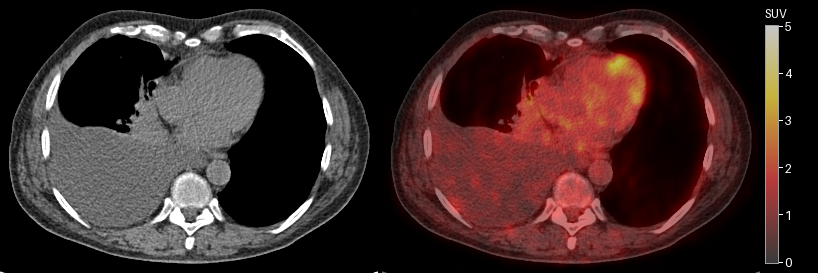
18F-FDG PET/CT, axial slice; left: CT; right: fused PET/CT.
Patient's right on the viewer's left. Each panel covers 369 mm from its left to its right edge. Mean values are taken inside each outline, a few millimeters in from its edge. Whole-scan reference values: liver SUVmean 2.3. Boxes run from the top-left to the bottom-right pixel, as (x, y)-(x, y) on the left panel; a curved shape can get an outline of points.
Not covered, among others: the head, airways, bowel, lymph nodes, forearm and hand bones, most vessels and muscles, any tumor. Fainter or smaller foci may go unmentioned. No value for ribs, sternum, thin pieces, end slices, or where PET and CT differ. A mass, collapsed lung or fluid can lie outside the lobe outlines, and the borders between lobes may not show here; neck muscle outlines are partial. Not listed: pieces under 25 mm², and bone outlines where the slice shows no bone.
Thoracic level.
| Structure | Location | Uptake |
|---|---|---|
| lower lobe of the left lung | (218, 83)-(325, 225) | mean SUV 0.3, well below the liver |
| lower lobe of the right lung | (59, 40)-(162, 130) | mean SUV 0.4, well below the liver |
| middle lobe of the right lung | outline (116, 35) (154, 44) (169, 67) (162, 71) (102, 40) | mean SUV 0.5, well below the liver |
| upper lobe of the left lung | outline (255, 34) (286, 44) (306, 61) (314, 78) (314, 82) (301, 82) (290, 88) (270, 103) (257, 119) (267, 91) (266, 63) (252, 51) (227, 47) (238, 38) | mean SUV 0.3, well below the liver |
| heart muscle | outline (235, 54) (251, 55) (265, 74) (262, 105) (254, 122) (238, 134) (232, 131) (246, 117) (258, 87) (251, 63) (235, 60) (226, 71) (217, 93) (199, 108) (199, 101) (216, 72) (230, 55) | mean SUV 1.9, below the liver |
| left atrium | (178, 115)-(229, 154) | mean SUV 1.7, below the liver |
| right atrium | (152, 78)-(197, 125) | mean SUV 1.7, below the liver |
| left ventricle | (201, 60)-(257, 131) | mean SUV 2.0, similar to the liver |
| right ventricle | (178, 55)-(228, 103) | mean SUV 1.6, below the liver |
| aorta | (206, 160)-(231, 185) | mean SUV 1.3, below the liver |
| left paraspinal muscles | (196, 226)-(246, 250) | mean SUV 1.0 |
| right paraspinal muscles | (133, 225)-(185, 250) | mean SUV 0.8 |
| sternum | (186, 38)-(199, 45) | - |
| vertebrae (parts of three levels) | (170, 208)-(183, 219) and (198, 209)-(211, 217) and outline (170, 215) (186, 223) (208, 220) (212, 217) (212, 220) (209, 224) (201, 225) (189, 234) (185, 228) (172, 222) and (186, 237)-(194, 247) | - |
| right ribs | (46, 75)-(58, 110) and (42, 131)-(49, 157) and (53, 189)-(88, 227) and (151, 199)-(171, 223) | - |
| left ribs | outline (270, 26) (278, 26) (280, 31) (285, 32) (299, 44) (311, 58) (314, 67) (288, 43) (264, 31) and (323, 98)-(331, 125) and (321, 146)-(329, 170) and (270, 200)-(311, 233) and (211, 200)-(222, 219) | - |